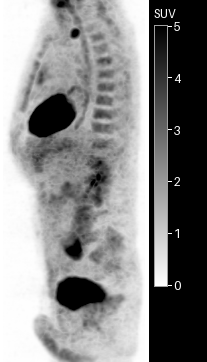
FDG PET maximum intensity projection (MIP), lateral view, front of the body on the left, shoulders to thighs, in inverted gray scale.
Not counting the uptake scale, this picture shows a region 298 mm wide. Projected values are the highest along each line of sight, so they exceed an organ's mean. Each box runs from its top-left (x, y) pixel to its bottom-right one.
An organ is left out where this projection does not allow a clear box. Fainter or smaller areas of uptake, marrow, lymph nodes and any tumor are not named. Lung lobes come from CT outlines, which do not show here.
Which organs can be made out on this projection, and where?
Visible uptake, head to foot:
- Heart: (24, 82) to (89, 138); peak above SUV 5, the top of the scale
- Stomach: (25, 132) to (82, 174); peak SUV 4.1 in this picture
- Urinary bladder: (54, 275) to (108, 314); peak above SUV 5, the top of the scale
- Kidney region: (78, 151) to (113, 212); peak above SUV 5, the top of the scale
There is a focus of increased uptake at the level of the chest (peak above SUV 5, the top of the scale), at (69, 28) to (80, 39). An area of increased uptake lies at the level of the lower neck, covering (51, 0) to (81, 24); peak above SUV 5, the top of the scale. Focal uptake at the level of the chest, at (36, 68) to (47, 84): peak SUV 3.7 in this picture. A focus of increased uptake lies at the level of the lower neck, at (96, 1) to (105, 15); peak SUV 3.1 in this picture. There is a focus of increased uptake at the level of the chest (peak SUV 3.0 in this picture), at (76, 88) to (83, 93). Focal uptake at the level of the chest, at (81, 38) to (88, 53): peak SUV 2.9 in this picture.
Further increased uptake at (64, 236) to (82, 260) (peak above SUV 5, the top of the scale) lies outside the named organs, though on this projection it may overlap them.